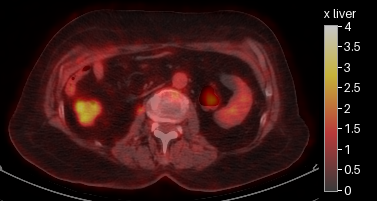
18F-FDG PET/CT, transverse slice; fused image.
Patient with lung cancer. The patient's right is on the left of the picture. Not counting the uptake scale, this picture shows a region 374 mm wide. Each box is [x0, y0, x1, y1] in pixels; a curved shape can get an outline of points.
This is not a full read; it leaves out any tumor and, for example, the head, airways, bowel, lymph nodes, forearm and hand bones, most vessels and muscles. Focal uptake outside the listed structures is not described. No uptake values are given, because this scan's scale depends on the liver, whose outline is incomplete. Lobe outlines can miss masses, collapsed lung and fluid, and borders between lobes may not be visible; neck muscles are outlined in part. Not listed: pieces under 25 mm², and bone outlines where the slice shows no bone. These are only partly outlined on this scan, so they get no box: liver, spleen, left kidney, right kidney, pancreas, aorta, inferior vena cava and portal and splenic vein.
Abdomen.
Left deep back muscles at [169, 139, 212, 168]. Right deep back muscles at [116, 139, 160, 167]. Left psoas at [188, 107, 197, 131]. The right psoas is at [133, 109, 143, 129]. Vertebrae (parts of two levels): [151, 91, 187, 112] and [147, 112, 171, 121] and [152, 124, 155, 129] and [177, 127, 181, 132] and [154, 131, 176, 152]. Left rib: [261, 115, 265, 123].